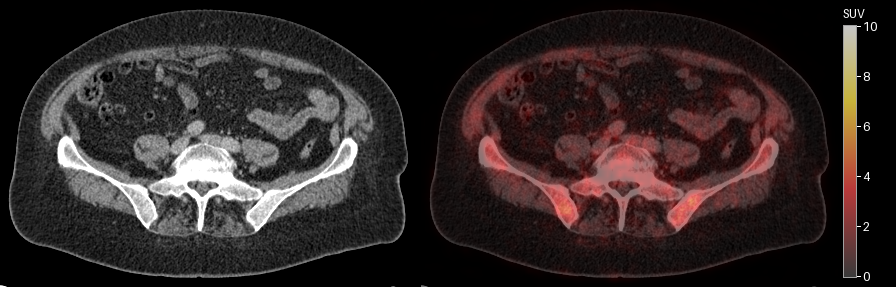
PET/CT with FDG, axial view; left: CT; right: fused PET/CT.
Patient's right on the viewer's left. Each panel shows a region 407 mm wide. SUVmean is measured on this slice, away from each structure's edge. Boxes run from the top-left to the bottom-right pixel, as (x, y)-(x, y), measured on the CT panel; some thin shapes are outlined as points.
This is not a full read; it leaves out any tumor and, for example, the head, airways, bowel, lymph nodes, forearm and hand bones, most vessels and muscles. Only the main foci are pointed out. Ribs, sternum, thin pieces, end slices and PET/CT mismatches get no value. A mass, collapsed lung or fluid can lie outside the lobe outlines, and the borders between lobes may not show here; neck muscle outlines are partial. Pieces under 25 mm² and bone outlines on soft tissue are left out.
The slice passes through the pelvis.
Left iliac artery: (226, 137)-(240, 151). Right iliac artery at (186, 120)-(203, 135). The left iliac vein is at (201, 134)-(233, 151). The right common iliac vein is at (171, 136)-(188, 153). Left deep back muscles, (207, 208)-(245, 238), SUVmean about 0.8. Right deep back muscles, (158, 203)-(194, 236), SUVmean about 0.8. Left gluteus medius (272, 169)-(351, 219): SUVmean about 1.0. Right gluteus medius (64, 171)-(131, 211): SUVmean about 1.0. The left psoas is at (241, 139)-(276, 165), SUVmean about 1.3. Left iliacus, outline (334, 148) (333, 159) (313, 175) (283, 187) (267, 185) (269, 180) (288, 172) (317, 165), SUVmean about 0.9. Right psoas (137, 136)-(166, 164): SUVmean about 1.1. Right iliacus: (95, 162)-(136, 181). Left ilium, outline (347, 136) (356, 142) (356, 152) (346, 170) (288, 195) (260, 229) (255, 230) (248, 223) (248, 211) (267, 191) (286, 190) (318, 175) (336, 157), SUVmean about 2.9. The right ilium is at outline (63, 135) (71, 136) (80, 157) (92, 167) (124, 184) (143, 187) (154, 205) (155, 220) (145, 227) (136, 217) (135, 208) (126, 194) (118, 187) (85, 170) (64, 166) (58, 160) (58, 142), SUVmean about 3.1. Sacrum, outline (179, 170) (230, 171) (238, 181) (261, 190) (261, 197) (244, 201) (227, 200) (223, 195) (210, 197) (200, 228) (197, 226) (198, 204) (189, 193) (175, 197) (149, 189) (150, 184) (171, 178), SUVmean about 2.3. Vertebra (175, 144)-(234, 169): SUVmean about 2.2.